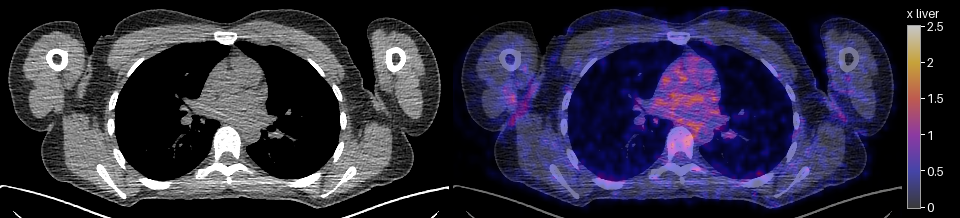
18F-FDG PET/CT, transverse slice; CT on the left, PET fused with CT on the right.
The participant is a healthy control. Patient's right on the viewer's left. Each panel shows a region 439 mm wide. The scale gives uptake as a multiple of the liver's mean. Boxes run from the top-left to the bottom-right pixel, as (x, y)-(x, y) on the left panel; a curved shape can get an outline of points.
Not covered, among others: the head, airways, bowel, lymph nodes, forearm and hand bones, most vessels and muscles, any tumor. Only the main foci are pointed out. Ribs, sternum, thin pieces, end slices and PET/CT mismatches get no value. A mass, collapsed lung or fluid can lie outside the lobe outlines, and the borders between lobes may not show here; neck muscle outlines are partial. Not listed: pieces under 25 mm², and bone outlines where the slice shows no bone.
The slice passes through the chest.
Outlined structures:
- Left lower lobe: (246, 129)-(337, 178); mean uptake 0.3 times the liver's
- Right lower lobe: (116, 121)-(219, 180); mean uptake 0.3 times the liver's
- Right middle lobe: (116, 87)-(196, 129); mean uptake 0.2 times the liver's
- Left upper lobe: (237, 41)-(339, 138); mean uptake 0.2 times the liver's
- Right upper lobe: (116, 41)-(228, 108); mean uptake 0.2 times the liver's
- Left atrium: (211, 96)-(257, 120); mean uptake 1.0 times the liver's
- Aorta: (212, 76)-(236, 94) and (242, 124)-(261, 143); mean uptake 0.7 times the liver's
- Junction of the right ventricular outflow tract and the main pulmonary artery: (231, 56)-(260, 84); mean uptake 0.9 times the liver's
- Left deep back muscles: (233, 173)-(263, 189); mean uptake 0.5 times the liver's
- Right deep back muscles: (191, 173)-(224, 189); mean uptake 0.4 times the liver's
- Left humerus: (386, 47)-(405, 71); mean uptake 0.1 times the liver's
- Right humerus: (46, 48)-(67, 70); mean uptake 0.4 times the liver's
- Left scapula: (322, 166)-(355, 196)
- Right scapula: (97, 164)-(125, 197)
- Sternum: (214, 31)-(237, 44)
- Vertebra: (214, 127)-(240, 158) and (198, 164)-(246, 178); mean uptake 1.0 times the liver's
- Right ribs: (128, 59)-(143, 75) and (110, 93)-(116, 109) and (108, 119)-(113, 133) and (114, 150)-(124, 167) and (141, 179)-(175, 189)
- Left ribs: (308, 59)-(323, 75) and (333, 85)-(341, 100) and (341, 113)-(346, 127) and (335, 142)-(343, 161) and (290, 173)-(320, 186)